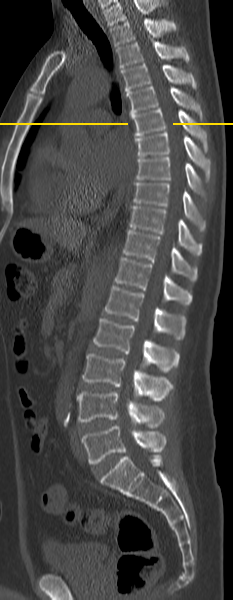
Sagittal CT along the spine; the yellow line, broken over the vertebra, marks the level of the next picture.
Level: T6.
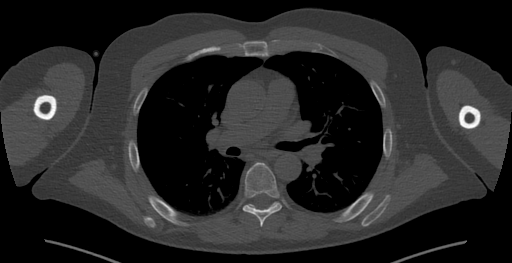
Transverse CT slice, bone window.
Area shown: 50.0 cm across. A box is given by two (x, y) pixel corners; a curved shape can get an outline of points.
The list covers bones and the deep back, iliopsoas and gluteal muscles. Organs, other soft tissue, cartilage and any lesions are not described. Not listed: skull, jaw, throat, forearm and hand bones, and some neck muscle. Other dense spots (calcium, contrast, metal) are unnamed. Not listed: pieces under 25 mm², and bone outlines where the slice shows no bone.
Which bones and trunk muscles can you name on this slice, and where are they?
Structures:
- T6 vertebra: (244, 163)-(277, 197) and outline (275, 203) (279, 203) (279, 210) (269, 214) (262, 221) (262, 225) (260, 225) (260, 220) (253, 213) (243, 210) (243, 206) (246, 205) (255, 209) (268, 209)
- Left 3rd rib: (318, 46)-(336, 56)
- Left 4th rib: (371, 81)-(385, 107)
- Left 5th rib: (383, 129)-(391, 159)
- Left 6th rib: outline (369, 192) (373, 196) (356, 216) (340, 222) (334, 220) (347, 211) (358, 198)
- Right 4th rib: (134, 88)-(146, 114)
- Right 5th rib: (129, 141)-(139, 171)
- Right 6th rib: outline (151, 195) (165, 203) (176, 214) (178, 221) (188, 225) (174, 224) (171, 220) (161, 216) (152, 207) (149, 200)
- Sternum: (239, 41)-(268, 56)
- Left humerus: (458, 105)-(481, 129)
- Right humerus: (33, 94)-(57, 120)
- Left scapula: (362, 196)-(389, 225)
- Right scapula: (144, 216)-(154, 226)
- Left deep back muscles: (266, 214)-(303, 234)
- Right deep back muscles: (218, 215)-(257, 236)